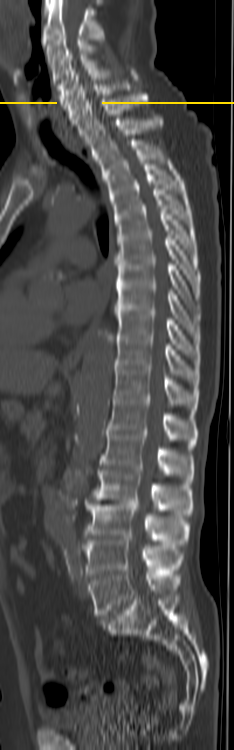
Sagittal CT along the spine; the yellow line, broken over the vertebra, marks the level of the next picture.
The line runs through the body of C6.
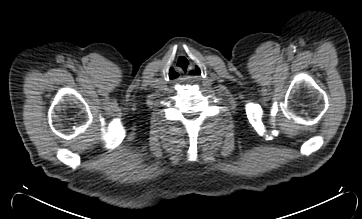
Axial CT, soft-tissue window.
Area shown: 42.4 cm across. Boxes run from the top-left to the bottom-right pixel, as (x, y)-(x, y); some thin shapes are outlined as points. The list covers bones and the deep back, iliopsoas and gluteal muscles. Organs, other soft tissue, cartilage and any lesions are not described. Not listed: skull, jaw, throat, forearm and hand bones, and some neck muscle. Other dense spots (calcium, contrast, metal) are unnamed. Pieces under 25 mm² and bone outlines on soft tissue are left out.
The C6 vertebra is at (163, 85)-(218, 111). Part of C7 at outline (206, 106) (223, 107) (225, 110) (204, 117) (196, 134) (196, 156) (189, 159) (190, 138) (186, 126) (181, 120) (167, 118) (164, 110) (172, 108) (180, 112) (187, 121) (195, 121). Left clavicle: (247, 104)-(278, 138). Right clavicle at (94, 119)-(123, 148). Left humerus at (280, 73)-(327, 125). Right humerus at (48, 87)-(92, 139). The left scapula is at outline (275, 103) (277, 107) (276, 121) (278, 122) (284, 117) (296, 125) (296, 128) (271, 132) (272, 123) (269, 116) and (301, 136)-(322, 154). Right scapula at (58, 149)-(78, 167) and (83, 127)-(105, 142). Left paraspinal muscles (part) at (200, 123)-(221, 156). Right paraspinal muscles (part): (159, 125)-(184, 155).